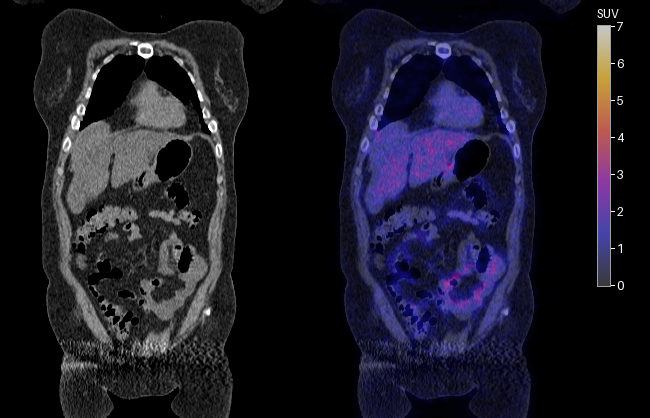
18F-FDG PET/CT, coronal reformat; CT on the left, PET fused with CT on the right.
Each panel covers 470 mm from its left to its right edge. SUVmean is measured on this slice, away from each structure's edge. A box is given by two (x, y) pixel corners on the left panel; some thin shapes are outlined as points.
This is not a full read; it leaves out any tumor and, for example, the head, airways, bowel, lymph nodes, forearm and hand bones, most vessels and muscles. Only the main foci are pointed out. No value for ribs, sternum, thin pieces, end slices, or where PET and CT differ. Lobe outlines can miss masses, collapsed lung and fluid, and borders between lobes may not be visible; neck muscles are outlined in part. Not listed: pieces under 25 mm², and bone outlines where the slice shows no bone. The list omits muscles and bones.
The plane lies in the front part of the trunk.
The liver is at (66, 122)-(176, 213), SUVmean 1.7. The right middle lobe is at (81, 82)-(130, 126), SUVmean 0.4. Left upper lobe outline (151, 58) (170, 58) (177, 66) (183, 69) (189, 79) (195, 95) (197, 96) (197, 104) (201, 116) (201, 121) (208, 132) (205, 132) (201, 128) (202, 124) (200, 121) (200, 114) (193, 106) (191, 100) (185, 100) (184, 102) (178, 96) (169, 91) (166, 87) (163, 87) (157, 81) (149, 78) (145, 67): SUVmean 0.4. The right upper lobe is at (96, 56)-(143, 83), SUVmean 0.4. Stomach, (132, 139)-(192, 190), SUVmean 0.4. Myocardium: (163, 96)-(185, 126). The left ventricle is at (172, 109)-(180, 123). The right ventricle is at (132, 81)-(170, 128), SUVmean 1.3.